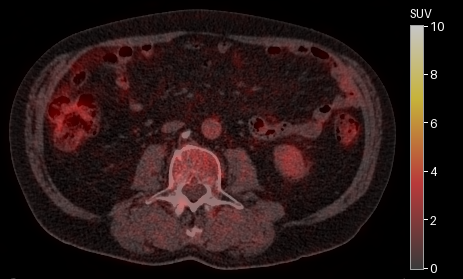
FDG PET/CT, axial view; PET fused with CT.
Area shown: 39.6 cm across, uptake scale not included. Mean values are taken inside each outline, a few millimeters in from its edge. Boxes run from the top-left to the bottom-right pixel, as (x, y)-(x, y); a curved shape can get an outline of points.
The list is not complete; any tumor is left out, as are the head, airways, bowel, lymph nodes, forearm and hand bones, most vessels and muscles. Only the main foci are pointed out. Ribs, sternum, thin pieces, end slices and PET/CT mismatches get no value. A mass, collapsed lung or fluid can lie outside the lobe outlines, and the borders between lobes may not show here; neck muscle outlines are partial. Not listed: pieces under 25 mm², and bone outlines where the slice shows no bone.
Abdomen.
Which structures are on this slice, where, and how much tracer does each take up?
The left kidney is at (274, 145)-(305, 178), SUVmean 2.1. The aorta is at (202, 119)-(221, 138), SUVmean 1.7. Inferior vena cava at (162, 120)-(182, 132). Left deep back muscles (202, 207)-(270, 252): SUVmean 1.0. Right deep back muscles (115, 205)-(188, 247): SUVmean 0.9. The left psoas is at (226, 150)-(256, 192), SUVmean 1.0. Right psoas (134, 146)-(162, 190): SUVmean 1.0. Vertebrae (parts of two levels), (147, 145)-(242, 211) and (177, 205)-(182, 213) and (188, 228)-(197, 235), SUVmean 2.0.